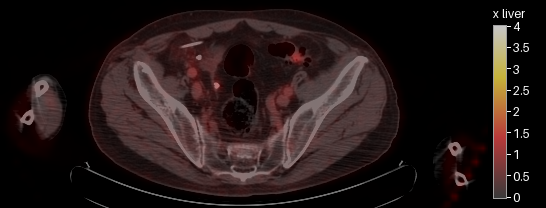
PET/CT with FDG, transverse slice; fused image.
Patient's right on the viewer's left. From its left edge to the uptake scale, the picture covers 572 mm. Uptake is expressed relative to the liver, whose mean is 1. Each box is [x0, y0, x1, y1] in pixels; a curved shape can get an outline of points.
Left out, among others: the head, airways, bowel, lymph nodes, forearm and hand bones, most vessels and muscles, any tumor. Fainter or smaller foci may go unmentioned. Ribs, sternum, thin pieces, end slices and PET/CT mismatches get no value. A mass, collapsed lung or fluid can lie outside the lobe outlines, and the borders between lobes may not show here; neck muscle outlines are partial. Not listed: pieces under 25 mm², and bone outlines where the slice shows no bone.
The slice passes through the pelvis.
On this slice:
- Left iliac artery: [283, 88, 291, 95]
- Right iliac artery: [187, 69, 196, 77]
- Left iliac vein: [277, 94, 288, 106]
- Right iliac vein: [191, 84, 201, 98]
- Right paraspinal muscles: [218, 174, 237, 182]
- Left gluteus maximus: outline 353,137 360,138 358,145 338,159 304,178 284,180 316,153; about 0.2 x liver
- Right gluteus maximus: outline 121,135 138,138 166,150 194,166 207,180 204,183 197,182 154,163 128,148 121,141; about 0.2 x liver
- Left gluteus medius: outline 375,79 379,79 383,87 383,99 376,121 369,127 314,148 313,143 341,115 366,98; about 0.2 x liver
- Right gluteus medius: outline 109,75 116,77 126,101 172,138 171,144 119,131 109,123 103,103 103,84; about 0.3 x liver
- Left gluteus minimus: outline 364,68 372,73 364,95 336,118 325,123 328,113 352,92; about 0.2 x liver
- Right gluteus minimus: outline 121,66 127,68 134,87 158,114 161,123 145,114 126,94 117,77; about 0.2 x liver
- Left iliopsoas muscle: outline 348,54 352,55 352,59 315,99 304,101 292,88 291,82 296,74 303,72 312,80; about 0.2 x liver
- Right iliopsoas muscle: outline 138,53 157,63 167,75 185,79 183,95 177,99 166,92 150,68 136,57; about 0.3 x liver
- Left iliac bone: outline 359,56 367,60 351,92 324,116 301,155 290,166 285,167 286,141 291,118 300,107 327,91 344,69; about 0.2 x liver
- Right iliac bone: outline 137,61 150,69 162,89 192,117 200,146 197,165 187,157 159,113 141,96 133,70; about 0.2 x liver
- Sacrum: [198, 121, 288, 181]; about 0.2 x liver